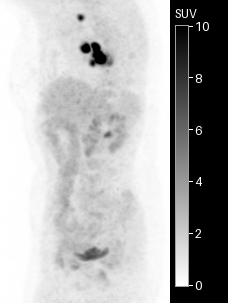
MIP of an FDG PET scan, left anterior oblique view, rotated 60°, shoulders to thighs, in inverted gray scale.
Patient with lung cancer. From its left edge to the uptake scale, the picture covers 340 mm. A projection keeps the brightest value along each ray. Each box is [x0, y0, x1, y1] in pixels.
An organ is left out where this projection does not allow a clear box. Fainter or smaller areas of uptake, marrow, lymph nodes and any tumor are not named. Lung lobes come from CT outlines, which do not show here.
Visible uptake, head to foot:
- Liver: [39, 76, 111, 144]; projected value about SUV 2.5
- Spleen: [108, 87, 143, 128]; projected value about SUV 1.9
- Left kidney: [100, 107, 132, 156]; peak SUV 6.7 in this picture
- Right kidney: [73, 113, 106, 164]; peak SUV 4.5 in this picture
- Urinary bladder: [62, 238, 110, 263]; peak SUV 7.4 in this picture
Increased uptake in the chest, right of the midline covers [78, 40, 114, 68] (peak above SUV 10, the top of the scale). There is a focus of increased uptake in the lower neck or upper chest, near the midline (peak SUV 9.9 in this picture), at [75, 13, 86, 23].